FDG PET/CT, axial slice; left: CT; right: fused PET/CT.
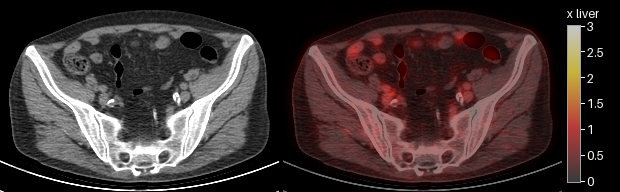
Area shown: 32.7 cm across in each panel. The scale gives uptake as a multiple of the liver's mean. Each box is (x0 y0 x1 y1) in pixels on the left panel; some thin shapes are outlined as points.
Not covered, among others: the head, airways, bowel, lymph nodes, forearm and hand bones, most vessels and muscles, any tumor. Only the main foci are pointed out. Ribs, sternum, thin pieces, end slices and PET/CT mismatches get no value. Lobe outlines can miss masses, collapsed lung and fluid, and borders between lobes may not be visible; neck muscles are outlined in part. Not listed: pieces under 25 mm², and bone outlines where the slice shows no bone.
Pelvic level.
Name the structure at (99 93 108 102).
Right iliac vein.
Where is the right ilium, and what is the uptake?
Outline 29,46 33,46 62,92 95,111 94,119 105,147 104,157 100,158 92,148 73,110 48,89 37,67 25,53; mean uptake 0.5 times the liver's.
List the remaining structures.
Right gluteus maximus: outline 39,125 57,130 78,148 104,162 112,173 104,174 44,151 35,136 35,129; mean uptake 0.3 times the liver's
Left iliac artery: (180 83 186 88)
Sacrum: (95 108 190 175); mean uptake 0.4 times the liver's
Right gluteus medius: outline 24,69 29,72 41,94 76,123 81,134 79,137 52,122 36,118 29,111 21,77; mean uptake 0.3 times the liver's
Right gluteus minimus: outline 29,63 35,67 45,86 66,109 42,92 29,68
Left iliac vein: (179 91 189 101)
Right iliopsoas: (48 63 97 102); mean uptake 0.4 times the liver's
Left iliopsoas: (184 48 235 98); mean uptake 0.3 times the liver's
Left gluteus medius: outline 252,56 257,61 257,71 247,101 216,129 208,131 216,107 240,83; mean uptake 0.3 times the liver's
Left gluteus maximus: outline 241,115 245,116 246,125 242,139 235,147 203,165 190,169 183,167 231,121; mean uptake 0.3 times the liver's
Left gluteus minimus: (223 61 244 95)
Left ilium: outline 245,35 251,38 252,43 241,58 234,80 213,101 199,141 182,158 191,117 190,107 215,91 226,80; mean uptake 0.4 times the liver's
Right iliac artery: (99 85 106 91)